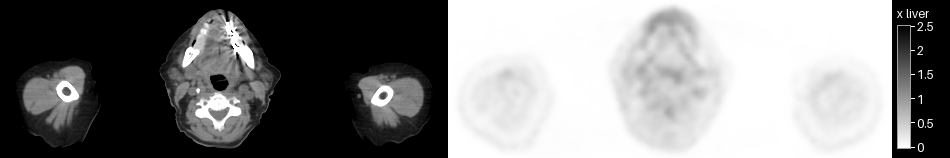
FDG PET/CT, transverse slice; left: CT; right: PET, darker meaning more uptake.
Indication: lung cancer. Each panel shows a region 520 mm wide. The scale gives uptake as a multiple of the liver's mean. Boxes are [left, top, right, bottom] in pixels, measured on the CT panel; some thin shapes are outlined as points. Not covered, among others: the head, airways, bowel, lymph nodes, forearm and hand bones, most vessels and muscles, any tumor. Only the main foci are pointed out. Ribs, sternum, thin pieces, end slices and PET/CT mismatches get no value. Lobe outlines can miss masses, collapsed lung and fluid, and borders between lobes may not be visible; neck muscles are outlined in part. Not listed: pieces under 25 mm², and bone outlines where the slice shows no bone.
Level of the middle cervical spine.
| Structure | Location | Uptake |
|---|---|---|
| left humerus | [371, 86, 393, 105] | mean uptake 0.2 times the liver's |
| right humerus | [56, 81, 77, 101] | mean uptake 0.3 times the liver's |
| cervical vertebra | [196, 94, 239, 129] | - |